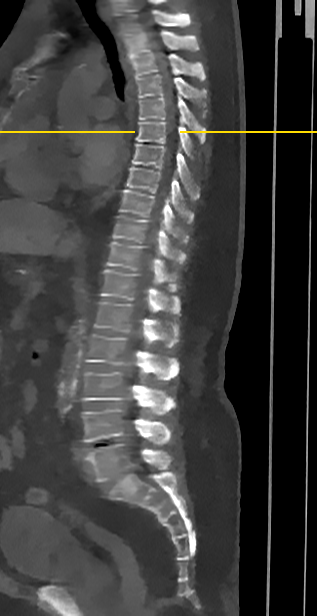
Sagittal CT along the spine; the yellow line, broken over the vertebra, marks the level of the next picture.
The slice is at T6.
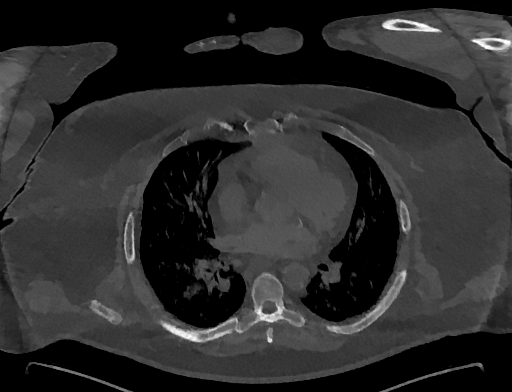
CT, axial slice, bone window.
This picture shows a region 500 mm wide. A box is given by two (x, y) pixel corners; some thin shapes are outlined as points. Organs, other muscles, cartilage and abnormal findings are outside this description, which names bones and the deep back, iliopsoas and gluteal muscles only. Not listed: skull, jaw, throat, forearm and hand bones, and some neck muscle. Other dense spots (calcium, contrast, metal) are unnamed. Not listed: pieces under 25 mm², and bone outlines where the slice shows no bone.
Structures:
- Part of T5: (267, 329)-(272, 342)
- T6 vertebra: outline (262, 273) (277, 278) (283, 289) (284, 308) (300, 313) (303, 325) (293, 325) (286, 319) (275, 322) (258, 320) (244, 331) (236, 331) (242, 316) (255, 309) (252, 286)
- Left 4th rib: (338, 125)-(373, 154)
- Left 5th rib: (400, 199)-(410, 231)
- Left 6th rib: outline (405, 268) (405, 280) (396, 297) (365, 328) (350, 334) (328, 328) (348, 327) (373, 312) (388, 294) (398, 272)
- Right 4th rib: (163, 132)-(188, 155)
- Right 5th rib: (124, 212)-(134, 263)
- Right 6th rib: (160, 318)-(238, 341)
- Right scapula: (90, 300)-(120, 323)
- Left deep back muscles: (275, 324)-(314, 344)
- Right deep back muscles: (229, 324)-(265, 344)